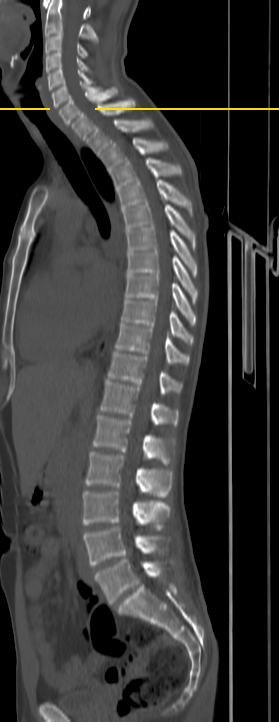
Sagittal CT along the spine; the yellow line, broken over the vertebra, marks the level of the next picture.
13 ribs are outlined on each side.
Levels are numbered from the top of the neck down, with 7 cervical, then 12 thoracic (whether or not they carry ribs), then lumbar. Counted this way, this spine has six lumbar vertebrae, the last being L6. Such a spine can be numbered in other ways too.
The line runs through the body of C7.
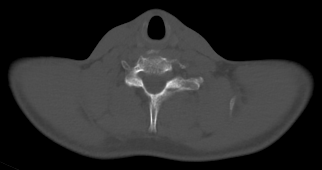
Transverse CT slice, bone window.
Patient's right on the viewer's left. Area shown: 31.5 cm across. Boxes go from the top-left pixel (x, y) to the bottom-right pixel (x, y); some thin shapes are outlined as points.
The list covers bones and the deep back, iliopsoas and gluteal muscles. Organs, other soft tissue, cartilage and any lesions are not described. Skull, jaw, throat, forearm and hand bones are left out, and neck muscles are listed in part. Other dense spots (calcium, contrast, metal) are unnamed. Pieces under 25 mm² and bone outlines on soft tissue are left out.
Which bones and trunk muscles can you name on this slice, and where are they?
On this slice:
- C7 vertebra: (122, 57) to (173, 92)
- Part of T1: outline (165, 89) (167, 94) (158, 101) (155, 131) (150, 131) (151, 98) (147, 93) (157, 94) and (167, 77) to (199, 89)
- Left deep back muscles: (160, 99) to (191, 134)
- Right deep back muscles: (114, 90) to (144, 127)